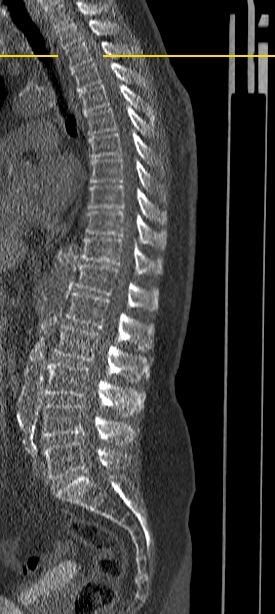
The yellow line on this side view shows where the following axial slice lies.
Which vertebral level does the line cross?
Level: T3.
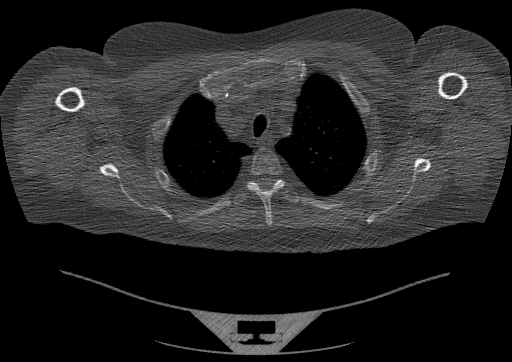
Axial CT, bone window.
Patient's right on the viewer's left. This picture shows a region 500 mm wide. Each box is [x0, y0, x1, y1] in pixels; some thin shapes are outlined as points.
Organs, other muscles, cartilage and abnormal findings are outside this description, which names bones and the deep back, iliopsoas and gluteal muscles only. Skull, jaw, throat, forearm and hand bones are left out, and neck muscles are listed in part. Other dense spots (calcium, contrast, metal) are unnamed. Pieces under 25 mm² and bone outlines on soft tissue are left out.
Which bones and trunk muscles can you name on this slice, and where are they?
| Structure | Location |
|---|---|
| T3 vertebra | [251, 148, 281, 173] and outline 249,184 256,185 263,190 269,190 282,184 282,187 270,195 270,223 266,220 266,210 262,198 248,187 |
| part of T4 | [286, 194, 298, 201] and [275, 180, 282, 184] |
| left 2nd rib | [344, 81, 368, 114] |
| left 3rd rib | [363, 153, 375, 175] |
| left 4th rib | [310, 200, 336, 208] |
| right 1st rib | [199, 75, 215, 97] |
| right 2nd rib | [154, 120, 168, 138] |
| right 3rd rib | [157, 170, 171, 191] |
| right 4th rib | [222, 199, 229, 206] |
| sternum | [223, 57, 288, 86] |
| left humerus | [437, 72, 467, 99] |
| right humerus | [55, 87, 85, 112] |
| left scapula | outline 418,157 428,159 430,167 426,172 417,176 412,188 403,198 412,183 413,164 and [367, 213, 377, 222] |
| right scapula | outline 107,163 111,163 117,168 124,190 141,205 127,197 116,178 101,174 100,167 and [150, 207, 170, 217] |
| left deep back muscles | [272, 196, 305, 221] |
| right deep back muscles | [229, 196, 262, 223] |